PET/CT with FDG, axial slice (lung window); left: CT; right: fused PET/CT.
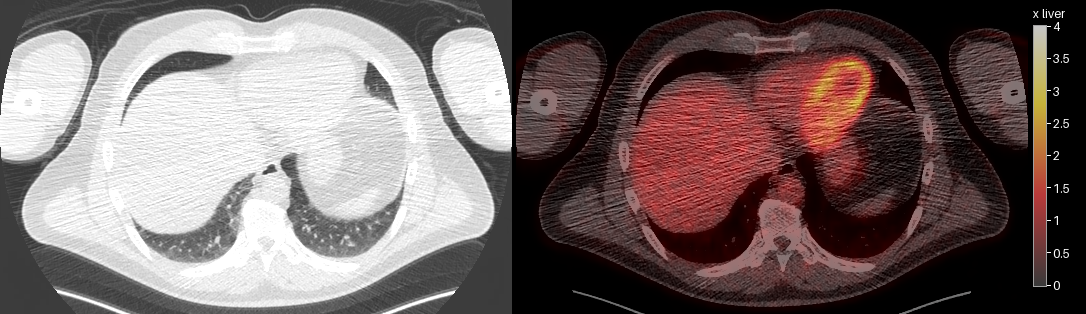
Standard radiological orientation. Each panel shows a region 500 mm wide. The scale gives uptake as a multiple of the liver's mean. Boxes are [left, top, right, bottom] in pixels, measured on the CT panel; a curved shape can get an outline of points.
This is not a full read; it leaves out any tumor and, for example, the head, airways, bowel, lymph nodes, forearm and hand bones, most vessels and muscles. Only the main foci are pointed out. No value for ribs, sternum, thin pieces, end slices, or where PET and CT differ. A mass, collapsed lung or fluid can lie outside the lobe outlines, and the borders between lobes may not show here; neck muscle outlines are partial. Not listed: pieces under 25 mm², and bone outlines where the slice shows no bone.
Level of the lung bases and upper abdomen.
| Structure | Location | Uptake |
|---|---|---|
| liver | [116, 75, 254, 230] | here 1.0 times the whole liver's mean |
| left lower lobe | [281, 157, 403, 257] | mean uptake 0.3 times the liver's |
| right lower lobe | outline 249,174 254,174 252,188 241,200 234,242 215,259 200,263 167,259 153,251 136,228 133,218 158,232 178,232 197,226 209,216 224,192 236,180 | mean uptake 0.3 times the liver's |
| right middle lobe | outline 183,51 228,54 234,59 231,64 217,70 172,73 156,79 135,97 121,122 127,97 143,72 159,60 | mean uptake 0.1 times the liver's |
| left upper lobe | [364, 63, 397, 110] | - |
| spleen | [342, 194, 372, 210] | - |
| stomach | [312, 142, 337, 176] | mean uptake 0.8 times the liver's |
| myocardium | [284, 55, 354, 145] | mean uptake 1.9 times the liver's |
| left ventricle | [314, 64, 347, 106] | mean uptake 1.3 times the liver's |
| right ventricle | [240, 55, 320, 125] | mean uptake 0.9 times the liver's |
| aorta | [262, 178, 289, 202] | mean uptake 0.8 times the liver's |
| inferior vena cava | [233, 148, 264, 176] | mean uptake 0.8 times the liver's |
| left deep back muscles | [272, 256, 322, 286] | mean uptake 0.3 times the liver's |
| right deep back muscles | [212, 258, 262, 286] | mean uptake 0.3 times the liver's |
| left humerus | [484, 80, 509, 104] | mean uptake 0.2 times the liver's |
| right humerus | [14, 89, 41, 114] | mean uptake 0.2 times the liver's |
| sternum | [237, 36, 279, 52] | - |
| vertebrae (parts of two levels) | [235, 201, 299, 266] and [261, 255, 273, 269] | - |
| right ribs | [121, 61, 148, 97] and [103, 143, 111, 171] and [111, 190, 122, 211] and [126, 226, 151, 259] and outline 242,232 246,242 230,265 203,275 181,272 217,261 232,248 | - |
| left ribs | [374, 59, 391, 82] and [408, 115, 416, 142] and [406, 163, 416, 183] and [392, 207, 405, 235] and outline 288,228 314,255 332,263 356,264 356,268 331,271 303,261 286,240 | - |